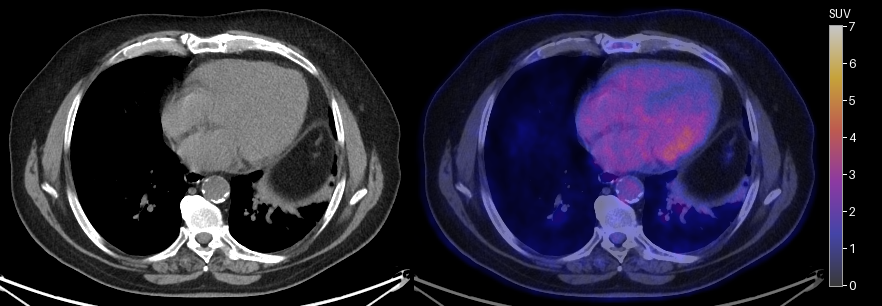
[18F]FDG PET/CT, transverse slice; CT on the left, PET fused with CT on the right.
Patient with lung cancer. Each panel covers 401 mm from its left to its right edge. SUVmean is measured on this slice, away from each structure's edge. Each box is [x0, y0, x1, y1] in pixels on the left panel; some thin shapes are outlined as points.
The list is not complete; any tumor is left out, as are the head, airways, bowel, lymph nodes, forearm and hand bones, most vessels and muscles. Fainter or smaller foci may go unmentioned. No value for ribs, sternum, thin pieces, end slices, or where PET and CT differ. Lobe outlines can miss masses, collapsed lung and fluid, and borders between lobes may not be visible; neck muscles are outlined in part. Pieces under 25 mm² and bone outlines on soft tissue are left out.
Chest.
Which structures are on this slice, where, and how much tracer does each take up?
[{"structure": "left lower lobe", "location": "[230, 171, 326, 251]", "uptake": "SUVmean about 1.0"}, {"structure": "right lower lobe", "location": "[71, 129, 187, 254]", "uptake": "SUVmean about 0.7"}, {"structure": "right middle lobe", "location": "[73, 57, 187, 140]", "uptake": "SUVmean about 0.6"}, {"structure": "left upper lobe", "location": "[330, 111, 335, 133]"}, {"structure": "myocardium", "location": "outline 277,68 293,70 304,79 308,89 306,114 299,131 285,148 270,158 250,161 243,157 243,153 266,147 292,121 300,99 299,84 290,76 275,76 260,83 239,105 218,112 216,109 246,81", "uptake": "SUVmean about 1.9"}, {"structure": "left atrium", "location": "[178, 127, 241, 170]", "uptake": "SUVmean about 2.4"}, {"structure": "right atrium", "location": "[161, 88, 206, 137]", "uptake": "SUVmean about 2.2"}, {"structure": "left ventricle", "location": "[214, 76, 299, 152]", "uptake": "SUVmean about 2.3"}, {"structure": "right ventricle", "location": "[188, 59, 277, 110]", "uptake": "SUVmean about 2.0"}, {"structure": "aorta", "location": "[202, 175, 230, 200]", "uptake": "SUVmean about 2.0"}, {"structure": "left deep back muscles", "location": "[211, 254, 251, 274]", "uptake": "SUVmean about 0.9"}, {"structure": "right deep back muscles", "location": "[160, 254, 200, 273]", "uptake": "SUVmean about 0.9"}, {"structure": "left scapula", "location": "[351, 190, 365, 203]"}, {"structure": "right scapula", "location": "[44, 185, 56, 195]"}, {"structure": "sternum", "location": "[188, 36, 222, 53]"}, {"structure": "vertebrae (parts of two levels)", "location": "outline 197,197 218,210 221,221 218,238 221,245 210,246 213,235 204,229 209,229 215,224 213,214 201,206 190,209 184,205 188,202 187,199 192,201 and [185, 218, 197, 232] and [188, 235, 198, 246] and [192, 248, 214, 261]"}, {"structure": "right ribs", "location": "[109, 49, 127, 62] and outline 77,97 78,101 69,146 65,150 65,129 70,110 and outline 70,196 100,237 102,244 113,255 96,245 84,231 73,211 and outline 181,228 186,233 186,239 178,250 171,256 150,260 150,258 168,249 177,240"}, {"structure": "left ribs", "location": "outline 281,46 307,60 315,68 317,74 311,73 297,62 278,52 and [333, 102, 343, 144] and outline 342,182 343,189 339,202 328,222 318,233 323,225 324,216 333,195 and outline 225,227 243,247 280,259 266,262 239,257 222,236"}]